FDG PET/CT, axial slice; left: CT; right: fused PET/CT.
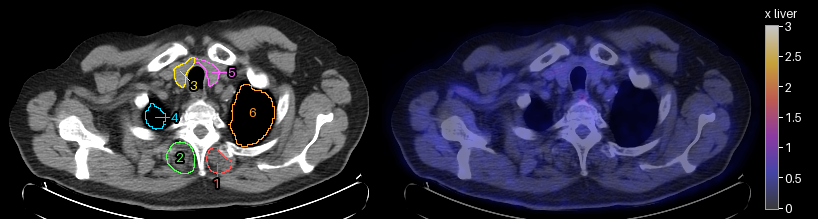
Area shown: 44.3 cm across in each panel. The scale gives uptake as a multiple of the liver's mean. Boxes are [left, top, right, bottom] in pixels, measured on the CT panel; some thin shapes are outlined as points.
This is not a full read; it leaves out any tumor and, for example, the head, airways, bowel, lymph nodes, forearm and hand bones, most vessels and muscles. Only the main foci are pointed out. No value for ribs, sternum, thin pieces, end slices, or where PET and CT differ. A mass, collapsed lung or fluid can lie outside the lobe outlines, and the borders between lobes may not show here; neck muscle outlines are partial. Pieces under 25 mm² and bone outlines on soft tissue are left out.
The slice passes through the thoracic inlet.
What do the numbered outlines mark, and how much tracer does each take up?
1: left deep back muscles, mean uptake 0.3 times the liver's
2: right deep back muscles, mean uptake 0.3 times the liver's
3: right thyroid lobe, mean uptake 0.6 times the liver's
4: right upper lobe
5: left thyroid lobe, mean uptake 0.6 times the liver's
6: left upper lobe, mean uptake 0.2 times the liver's
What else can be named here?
Left clavicle: [209, 44, 238, 64]; mean uptake 0.3 times the liver's
Right clavicle: outline 176,45 185,52 178,54 155,70 147,70 147,66 153,60
Right humerus: [59, 115, 74, 124]
Left scapula: outline 328,113 332,114 331,120 321,125 306,153 307,162 313,166 310,170 304,171 296,161 278,167 259,166 263,163 283,165 297,156 313,138 317,116
Right scapula: [59, 117, 105, 178]; mean uptake 0.4 times the liver's
Vertebrae (parts of three levels): [185, 101, 214, 118] and outline 201,120 210,120 218,134 203,155 203,175 199,173 198,159 192,145 182,138 174,137 189,121 and [219, 146, 230, 157]; mean uptake 0.5 times the liver's
Right ribs: [135, 94, 148, 107] and [170, 118, 183, 128] and [132, 127, 152, 139]
Left ribs: [248, 72, 266, 88] and [276, 95, 287, 122] and [216, 116, 225, 127] and [228, 140, 275, 156]